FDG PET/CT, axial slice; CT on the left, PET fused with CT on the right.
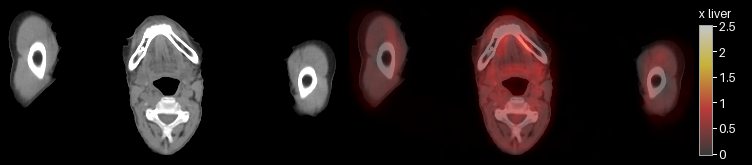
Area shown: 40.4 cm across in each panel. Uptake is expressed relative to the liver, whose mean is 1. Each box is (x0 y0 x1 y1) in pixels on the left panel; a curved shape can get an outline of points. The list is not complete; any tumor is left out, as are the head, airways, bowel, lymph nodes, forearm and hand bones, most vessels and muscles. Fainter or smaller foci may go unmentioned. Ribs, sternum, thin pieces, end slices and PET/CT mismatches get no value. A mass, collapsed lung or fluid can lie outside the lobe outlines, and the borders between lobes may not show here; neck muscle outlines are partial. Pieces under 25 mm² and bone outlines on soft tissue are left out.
Level of the middle cervical spine.
| Structure | Location | Uptake |
|---|---|---|
| left humerus | (298 66 316 96) | mean uptake 0.2 times the liver's |
| right humerus | (28 41 45 77) | mean uptake 0.2 times the liver's |
| cervical vertebrae (parts of two levels) | (160 97 174 103) and outline 159,103 164,108 172,108 178,104 181,111 188,113 186,121 171,128 171,141 166,136 162,137 161,127 146,115 147,109 154,110 | - |